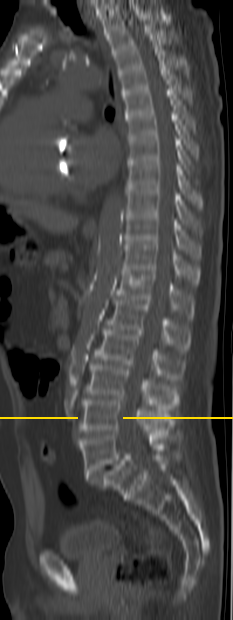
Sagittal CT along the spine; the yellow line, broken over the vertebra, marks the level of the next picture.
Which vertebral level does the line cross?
The line crosses the L4 vertebral body.
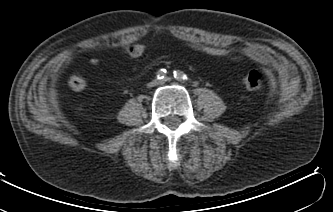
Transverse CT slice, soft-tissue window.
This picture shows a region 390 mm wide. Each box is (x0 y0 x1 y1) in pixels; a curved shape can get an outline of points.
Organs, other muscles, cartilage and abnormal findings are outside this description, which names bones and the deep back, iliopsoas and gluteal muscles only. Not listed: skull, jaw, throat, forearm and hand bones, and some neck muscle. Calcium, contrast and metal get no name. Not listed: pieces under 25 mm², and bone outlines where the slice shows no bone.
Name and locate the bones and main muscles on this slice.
Labeled structures:
- L4 vertebra: outline 172,85 185,89 192,115 201,124 198,129 190,128 177,138 176,159 173,161 169,159 169,140 164,133 155,127 151,132 139,130 153,116 152,102 156,90
- Left deep back muscles: (180 132 228 179)
- Right deep back muscles: (124 136 168 180)
- Left psoas: (196 89 222 119)
- Right psoas: (121 98 145 124)